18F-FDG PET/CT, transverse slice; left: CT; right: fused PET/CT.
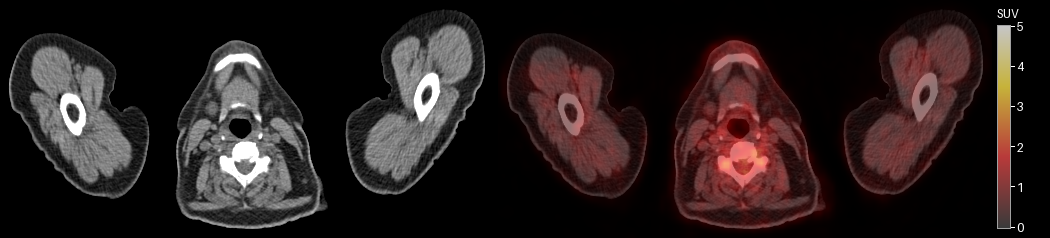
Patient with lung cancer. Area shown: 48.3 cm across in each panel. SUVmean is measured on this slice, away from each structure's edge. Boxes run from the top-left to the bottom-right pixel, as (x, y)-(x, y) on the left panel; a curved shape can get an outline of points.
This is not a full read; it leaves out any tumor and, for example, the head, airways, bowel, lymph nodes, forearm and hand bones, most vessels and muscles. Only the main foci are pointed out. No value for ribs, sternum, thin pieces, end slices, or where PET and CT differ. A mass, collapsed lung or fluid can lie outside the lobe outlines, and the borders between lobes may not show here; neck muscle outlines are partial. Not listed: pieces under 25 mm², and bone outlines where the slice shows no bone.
Level of the middle cervical spine.
The left humerus is at (414, 72)-(438, 122), mean SUV 0.5. Right humerus, (61, 92)-(85, 135), mean SUV 0.6. Cervical vertebrae (parts of two levels) at (234, 142)-(255, 158) and outline (256, 150) (259, 159) (269, 158) (267, 170) (260, 171) (244, 185) (223, 169) (219, 160) (222, 155) (232, 159) (234, 152) (237, 159) (233, 158) (232, 161) (236, 169) (246, 175) (256, 165) (254, 160) (250, 160).